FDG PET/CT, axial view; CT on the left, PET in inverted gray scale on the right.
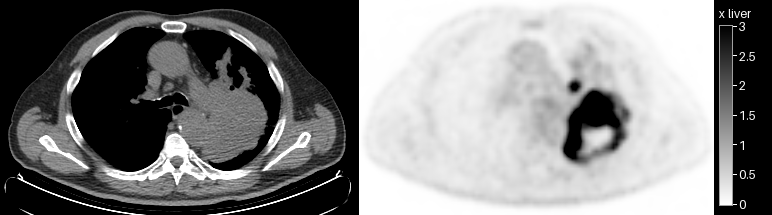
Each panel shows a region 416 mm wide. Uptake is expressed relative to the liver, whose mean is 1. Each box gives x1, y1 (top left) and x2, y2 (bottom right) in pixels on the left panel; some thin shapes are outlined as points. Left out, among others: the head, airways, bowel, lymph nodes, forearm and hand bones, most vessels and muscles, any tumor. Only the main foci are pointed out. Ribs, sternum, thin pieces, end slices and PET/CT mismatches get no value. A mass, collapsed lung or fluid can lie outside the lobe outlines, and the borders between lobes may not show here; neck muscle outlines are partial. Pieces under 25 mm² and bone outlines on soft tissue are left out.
The slice passes through the chest.
Left lower lobe at x1=232 y1=154 x2=256 y2=169. The right lower lobe is at x1=81 y1=110 x2=170 y2=170, mean uptake 0.3 times the liver's. Left upper lobe outline 191,32 225,34 243,44 259,58 266,67 279,98 277,119 271,134 269,127 274,111 255,87 253,77 256,70 252,70 236,54 232,44 225,44 225,52 217,52 209,61 212,70 207,69 193,44 185,37 185,34: mean uptake 0.3 times the liver's. The right upper lobe is at x1=72 y1=28 x2=162 y2=132, mean uptake 0.2 times the liver's. Aorta, x1=150 y1=42 x2=188 y2=76 and x1=184 y1=119 x2=210 y2=145, mean uptake 0.7 times the liver's. The pulmonary artery is at x1=190 y1=79 x2=215 y2=109, mean uptake 0.7 times the liver's. The left deep back muscles are at x1=180 y1=175 x2=207 y2=190, mean uptake 0.5 times the liver's. The right deep back muscles are at x1=146 y1=175 x2=173 y2=191, mean uptake 0.5 times the liver's. The left scapula is at outline 302,133 309,135 308,141 304,146 291,149 265,168 271,161 293,145. Right scapula at outline 46,135 52,139 60,150 69,153 85,166 57,151 46,148 40,141. The sternum is at x1=162 y1=21 x2=185 y2=32. Vertebrae (parts of two levels): x1=164 y1=134 x2=189 y2=156 and x1=180 y1=157 x2=204 y2=179 and x1=149 y1=160 x2=173 y2=179 and x1=172 y1=171 x2=184 y2=183. Right ribs: x1=93 y1=35 x2=115 y2=55 and x1=67 y1=73 x2=79 y2=92 and x1=66 y1=116 x2=82 y2=146 and outline 161,153 164,159 160,165 138,179 123,179 109,175 106,171 136,172 155,162. Left ribs: x1=231 y1=32 x2=255 y2=51 and x1=269 y1=65 x2=282 y2=90 and outline 283,120 281,133 272,148 267,152 268,142 278,123 and outline 191,151 214,169 247,172 235,178 215,178 204,173 191,160.
An area of increased uptake lies in the chest, left of the midline, covering x1=202 y1=88 x2=270 y2=163; peak over 3 x liver, where the scale ends. There is a focus of increased uptake in the chest, left of the midline, next to the pulmonary artery (peak over 3 x liver, where the scale ends), at x1=208 y1=78 x2=222 y2=93.